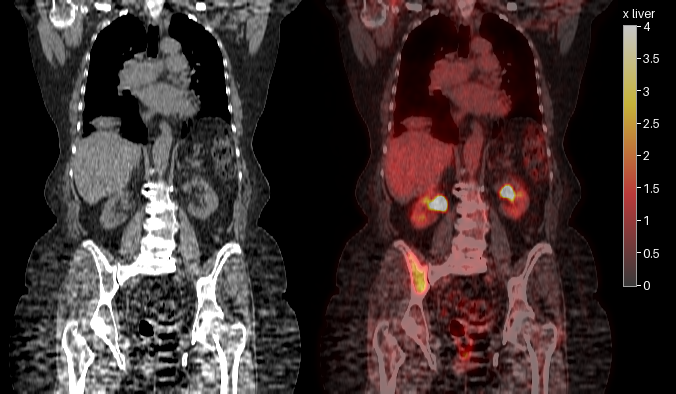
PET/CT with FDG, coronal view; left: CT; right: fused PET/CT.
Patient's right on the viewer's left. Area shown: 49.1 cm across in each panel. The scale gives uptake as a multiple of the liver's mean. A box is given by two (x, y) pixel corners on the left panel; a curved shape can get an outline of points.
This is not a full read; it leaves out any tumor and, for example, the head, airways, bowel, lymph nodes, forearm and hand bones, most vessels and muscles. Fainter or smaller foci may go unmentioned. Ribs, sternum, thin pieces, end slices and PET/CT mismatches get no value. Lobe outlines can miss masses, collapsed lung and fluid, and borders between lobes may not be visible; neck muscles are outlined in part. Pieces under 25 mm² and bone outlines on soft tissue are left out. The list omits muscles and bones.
The plane lies in the middle of the trunk.
Structures:
- Left adrenal gland: (177, 163)-(183, 168)
- Right adrenal gland: (133, 156)-(140, 168)
- Left kidney: (183, 175)-(218, 218); mean uptake 1.2 times the liver's
- Right kidney: (100, 191)-(126, 227); mean uptake 1.4 times the liver's
- Liver: (73, 131)-(140, 202) and (92, 119)-(115, 127); here 1.1 times the whole liver's mean
- Left lower lobe: (199, 100)-(229, 121) and (182, 125)-(186, 137)
- Right lower lobe: (83, 94)-(146, 140); mean uptake 0.4 times the liver's
- Right middle lobe: (85, 84)-(126, 102)
- Left upper lobe: (169, 16)-(228, 105); mean uptake 0.2 times the liver's
- Right upper lobe: (86, 16)-(146, 90); mean uptake 0.2 times the liver's
- Pancreas: (192, 159)-(200, 168)
- Myocardium: (182, 100)-(194, 115)
- Left atrium: (141, 84)-(184, 115); mean uptake 0.8 times the liver's
- Aorta: (152, 134)-(172, 174) and (160, 38)-(179, 52); mean uptake 0.8 times the liver's
- Inferior vena cava: (141, 109)-(153, 121)
- Portal and splenic vein: (193, 150)-(198, 155)
- Pulmonary artery: (124, 63)-(162, 87) and (166, 56)-(184, 71); mean uptake 0.8 times the liver's
On PET there is increased uptake at (188, 184)-(204, 199) and (207, 194)-(209, 196), in or next to the left kidney (highest among them: peak above 4 times the liver's mean, the top of the scale). On PET there is increased uptake at (112, 194)-(136, 212), in or next to the right kidney (peak above 4 times the liver's mean, the top of the scale).
Focal uptake in the right ilium, at (101, 263)-(114, 290): peak uptake 3.0 times the liver's mean.